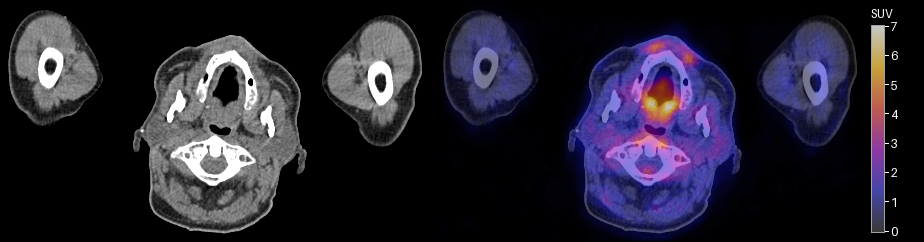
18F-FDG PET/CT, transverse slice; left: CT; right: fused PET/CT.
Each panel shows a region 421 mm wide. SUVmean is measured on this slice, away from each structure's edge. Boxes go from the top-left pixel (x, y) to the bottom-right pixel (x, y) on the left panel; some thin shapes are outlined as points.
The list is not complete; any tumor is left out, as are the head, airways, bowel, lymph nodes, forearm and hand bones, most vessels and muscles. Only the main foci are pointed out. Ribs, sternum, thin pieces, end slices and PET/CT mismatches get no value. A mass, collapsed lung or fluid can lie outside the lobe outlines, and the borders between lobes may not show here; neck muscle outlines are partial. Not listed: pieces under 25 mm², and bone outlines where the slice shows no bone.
Level of the upper cervical spine.
Left humerus, (368, 60) to (392, 105), SUVmean about 1.0. Right humerus, (38, 47) to (62, 88), SUVmean about 0.5. Cervical vertebrae (parts of two levels), outline (212, 136) (247, 150) (254, 162) (240, 166) (233, 175) (216, 185) (209, 185) (182, 158) (171, 155) (180, 147) (207, 141) and (209, 144) to (220, 155), SUVmean about 2.3.
There is a focus of increased uptake at the level of the upper neck, left of the midline, in front of the spine (peak over SUV 7, where the scale ends), at (205, 80) to (245, 122). There is a focus of increased uptake at the level of the upper neck, over 4 cm in front of the spine, left of the midline (peak SUV 4.6 in this picture), at (249, 53) to (257, 62). Focal uptake at the level of the upper neck, over 4 cm in front of the spine, near the midline, at (214, 43) to (227, 51): peak SUV 4.4 in this picture.